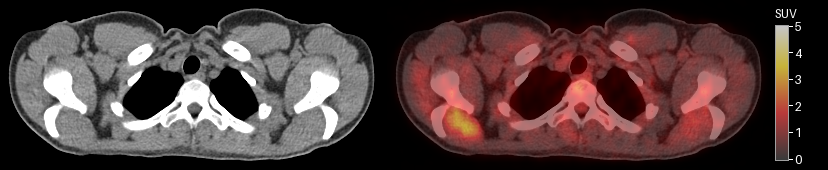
[18F]FDG PET/CT, transverse slice; left: CT; right: fused PET/CT.
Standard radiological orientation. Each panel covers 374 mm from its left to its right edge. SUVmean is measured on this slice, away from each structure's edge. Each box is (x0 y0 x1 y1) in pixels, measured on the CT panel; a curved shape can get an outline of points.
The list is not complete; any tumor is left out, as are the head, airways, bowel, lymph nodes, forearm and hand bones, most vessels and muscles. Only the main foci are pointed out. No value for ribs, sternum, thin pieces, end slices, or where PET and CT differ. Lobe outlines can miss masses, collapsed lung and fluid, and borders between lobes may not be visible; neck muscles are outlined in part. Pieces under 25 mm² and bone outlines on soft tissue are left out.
Lower neck and top of the chest.
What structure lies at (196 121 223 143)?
Left paraspinal muscles, mean SUV 0.8.
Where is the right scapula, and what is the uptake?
At (43 69 85 137); mean SUV 1.4.
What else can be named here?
Left ribs: (241 72 254 85) and outline 211,96 230,115 251,126 252,130 244,132 228,124 221,113 211,105 and (259 104 269 117)
Left scapula: (295 69 339 139); mean SUV 1.4
Right ribs: (129 72 140 85) and outline 177,97 179,98 178,105 160,121 149,127 130,128 124,125 132,121 148,120 169,106 and (112 103 123 116)
Vertebrae (parts of two levels): (179 80 209 100) and (198 100 226 128) and (162 101 189 127)
Right clavicle: (129 44 154 64); mean SUV 0.9
Right paraspinal muscles: (161 120 188 142); mean SUV 1.2
Upper lobe of the left lung: (210 69 257 117); mean SUV 0.5
Upper lobe of the right lung: (124 67 181 117); mean SUV 0.5
Left clavicle: (222 41 249 60); mean SUV 1.0
There is a focus of increased uptake at the level of the lower neck or upper chest, 12 cm right of the midline, next to the right scapula (SUV up to 3.4 here), at (64 110 89 134).